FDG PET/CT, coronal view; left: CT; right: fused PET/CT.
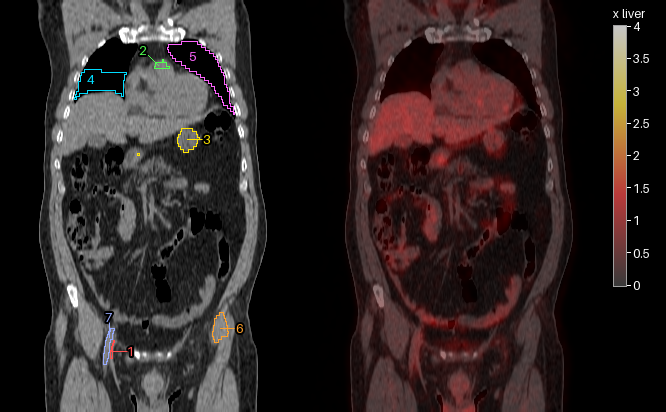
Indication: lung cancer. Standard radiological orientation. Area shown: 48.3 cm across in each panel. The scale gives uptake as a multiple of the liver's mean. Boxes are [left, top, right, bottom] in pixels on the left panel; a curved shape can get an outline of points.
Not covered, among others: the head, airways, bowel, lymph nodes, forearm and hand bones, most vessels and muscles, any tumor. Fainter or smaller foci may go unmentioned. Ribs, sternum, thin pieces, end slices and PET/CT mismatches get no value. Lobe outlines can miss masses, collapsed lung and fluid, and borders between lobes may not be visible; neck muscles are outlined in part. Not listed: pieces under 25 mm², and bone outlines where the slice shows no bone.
The plane lies in the front part of the trunk.
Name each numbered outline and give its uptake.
1: right femoral vein
2: pulmonary artery
3: stomach, mean uptake 0.7 times the liver's
4: right middle lobe, mean uptake 0.2 times the liver's
5: left upper lobe, mean uptake 0.2 times the liver's
6: left iliopsoas
7: right external iliac or femoral artery
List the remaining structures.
Gallbladder: [88, 134, 106, 149]; mean uptake 0.8 times the liver's
Liver: [61, 91, 189, 155]; here 1.0 times the whole liver's mean
Right upper lobe: [85, 37, 136, 71]; mean uptake 0.2 times the liver's
Pancreas: [132, 159, 173, 180]; mean uptake 0.4 times the liver's
Myocardium: [163, 75, 208, 114]; mean uptake 0.7 times the liver's
Right atrium: [124, 72, 147, 111]; mean uptake 0.6 times the liver's
Left ventricle: [174, 78, 202, 111]; mean uptake 0.7 times the liver's
Right ventricle: [146, 69, 175, 118]; mean uptake 0.6 times the liver's
Aorta: [136, 62, 154, 83]
Right iliopsoas: [79, 303, 104, 358]; mean uptake 0.3 times the liver's
Right ilium: [67, 284, 77, 305]
Right pubic bone near the pubic tubercle: [135, 353, 139, 358]
Left clavicle: [169, 19, 172, 27]
Sternum: [134, 25, 172, 40]
Right ribs: [99, 41, 104, 46] and [82, 56, 87, 65] and [75, 72, 79, 80] and [69, 91, 74, 99] and [64, 106, 68, 118] and [57, 131, 61, 143] and [55, 159, 58, 168]
Left ribs: [181, 31, 183, 36] and [200, 41, 204, 46] and [216, 53, 221, 61] and [224, 69, 229, 77] and [230, 87, 234, 96] and [234, 106, 240, 114] and [238, 125, 243, 136] and [242, 159, 245, 171]